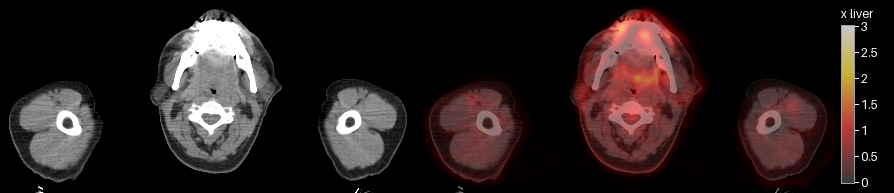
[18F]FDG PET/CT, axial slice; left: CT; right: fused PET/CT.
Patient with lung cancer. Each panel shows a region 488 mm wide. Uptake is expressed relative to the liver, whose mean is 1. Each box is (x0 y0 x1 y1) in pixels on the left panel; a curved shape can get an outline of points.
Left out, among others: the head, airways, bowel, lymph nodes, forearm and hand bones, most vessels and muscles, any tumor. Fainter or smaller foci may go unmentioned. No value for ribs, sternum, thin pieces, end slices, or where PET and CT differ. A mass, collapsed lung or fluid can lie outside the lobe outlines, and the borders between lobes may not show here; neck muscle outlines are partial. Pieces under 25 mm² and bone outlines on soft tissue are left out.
Level of the upper cervical spine.
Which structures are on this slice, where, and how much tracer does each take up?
Structures:
Left humerus: (337 110 361 133); mean uptake 0.4 times the liver's
Right humerus: (57 111 80 135); mean uptake 0.2 times the liver's
Cervical vertebra: (189 101 233 134)
Focal uptake at the level of the upper neck, over 4 cm in front of the spine, at (197 24 205 35): peak uptake 1.7 times the liver's mean. A focus of increased uptake lies at the level of the upper neck, near the midline, in front of the spine, at (214 75 221 81); peak uptake 1.6 times the liver's mean. There is a focus of increased uptake at the level of the upper neck, over 4 cm in front of the spine (peak uptake 1.5 times the liver's mean), at (222 33 227 38). A focus of increased uptake lies at the level of the upper neck, left of the midline, in front of the spine, at (224 74 237 83); peak uptake 1.5 times the liver's mean.